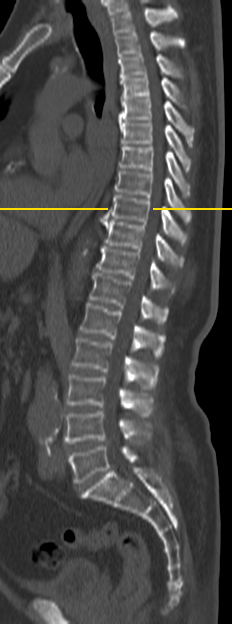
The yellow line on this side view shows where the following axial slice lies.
Level: T9.
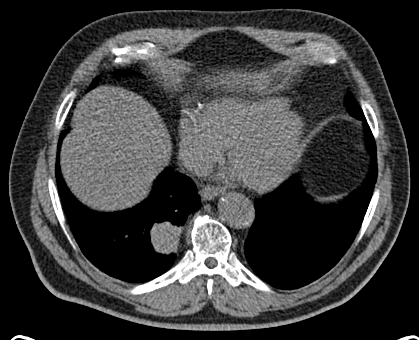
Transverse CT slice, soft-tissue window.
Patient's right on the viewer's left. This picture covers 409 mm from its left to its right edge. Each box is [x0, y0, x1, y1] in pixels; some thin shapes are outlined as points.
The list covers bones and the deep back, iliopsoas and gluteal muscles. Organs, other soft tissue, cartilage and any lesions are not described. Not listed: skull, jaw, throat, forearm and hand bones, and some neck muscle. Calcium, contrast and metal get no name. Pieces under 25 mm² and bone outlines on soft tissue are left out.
Part of T8: [208, 280, 212, 293]. T9 vertebra: [179, 216, 241, 285]. The left 7th rib is at [360, 100, 376, 135]. The left 8th rib is at [360, 189, 378, 236]. Left 9th rib at outline 231,253 269,290 262,290 243,281 229,262. Right 7th rib at [56, 89, 76, 125]. Right 8th rib: [48, 179, 62, 225]. Right 9th rib: outline 188,251 192,252 193,258 175,280 147,292 129,292 170,271 182,261. Left deep back muscles: [214, 280, 267, 310]. Right deep back muscles: [150, 279, 204, 307].